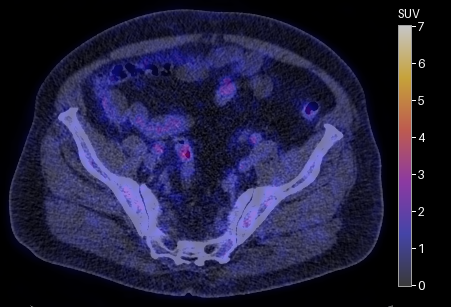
FDG PET/CT, transverse slice; PET fused with CT.
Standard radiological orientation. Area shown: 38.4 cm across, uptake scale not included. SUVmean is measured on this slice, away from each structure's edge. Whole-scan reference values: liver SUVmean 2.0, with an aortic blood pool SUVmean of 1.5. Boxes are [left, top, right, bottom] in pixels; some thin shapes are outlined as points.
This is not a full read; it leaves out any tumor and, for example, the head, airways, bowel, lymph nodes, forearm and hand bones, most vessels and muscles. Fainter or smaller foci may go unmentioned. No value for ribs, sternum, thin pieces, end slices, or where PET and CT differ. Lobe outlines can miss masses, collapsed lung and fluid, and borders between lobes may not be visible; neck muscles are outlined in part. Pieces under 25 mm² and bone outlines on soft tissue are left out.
The slice passes through the pelvis.
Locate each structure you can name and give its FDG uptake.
| Structure | Location | Uptake |
|---|---|---|
| left iliac artery | [251, 132, 260, 142] | - |
| right iliac artery | [152, 146, 162, 154] | - |
| left iliac vein | [238, 157, 251, 171] | - |
| right iliac vein | [145, 154, 156, 168] | - |
| left gluteus maximus | [229, 223, 336, 276] | mean SUV 0.6 |
| right gluteus maximus | [44, 199, 148, 270] | mean SUV 0.6 |
| left gluteus medius | outline 343,154 350,155 353,160 353,178 336,207 316,221 285,230 272,230 269,227 272,217 289,203 324,186 332,178 | mean SUV 0.6 |
| right gluteus medius | outline 44,140 51,140 56,145 63,164 78,180 117,203 123,216 109,215 57,196 46,184 41,168 40,151 | mean SUV 0.6 |
| left gluteus minimus | outline 332,148 337,149 337,156 327,181 321,187 294,198 294,192 307,186 317,176 323,157 | mean SUV 0.7 |
| right gluteus minimus | outline 58,128 67,132 77,158 103,187 84,179 69,165 58,142 | mean SUV 0.6 |
| left iliopsoas muscle | [249, 129, 322, 185] | mean SUV 0.8 |
| right iliopsoas muscle | [84, 125, 144, 174] | mean SUV 0.7 |
| left iliac bone | outline 326,123 334,126 342,136 322,155 316,176 304,187 280,199 250,235 238,244 237,226 251,201 251,192 258,186 277,186 293,179 322,147 | mean SUV 1.2 |
| right iliac bone | outline 69,108 76,108 77,121 97,158 139,186 148,220 145,235 138,233 112,189 81,161 74,135 58,118 | mean SUV 1.3 |
| sacrum | outline 141,188 150,189 156,199 159,213 154,225 164,234 160,242 171,251 183,240 204,243 224,236 238,197 247,191 250,198 237,219 234,228 236,245 228,254 228,261 205,259 204,264 198,265 188,256 184,259 188,262 179,264 170,256 154,258 146,242 149,214 | mean SUV 1.1 |